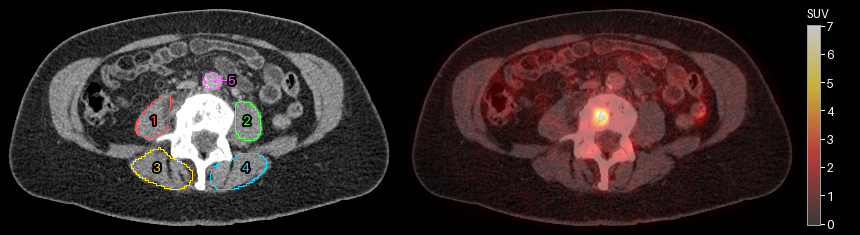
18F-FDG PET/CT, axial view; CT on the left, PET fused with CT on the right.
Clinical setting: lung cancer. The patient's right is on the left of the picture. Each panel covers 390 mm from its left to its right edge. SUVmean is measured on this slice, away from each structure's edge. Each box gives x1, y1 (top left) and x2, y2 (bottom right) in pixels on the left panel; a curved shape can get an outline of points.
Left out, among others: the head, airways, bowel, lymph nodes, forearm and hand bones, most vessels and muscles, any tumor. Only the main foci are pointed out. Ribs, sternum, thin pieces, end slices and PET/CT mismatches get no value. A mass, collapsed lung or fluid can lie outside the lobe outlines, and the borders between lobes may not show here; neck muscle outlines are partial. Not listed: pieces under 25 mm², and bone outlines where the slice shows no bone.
The slice passes through the abdomen.
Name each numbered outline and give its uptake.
1: right psoas muscle, mean SUV 0.8
2: left psoas muscle, mean SUV 0.7
3: right paraspinal muscles, mean SUV 0.7
4: left paraspinal muscles, mean SUV 0.7
5: aorta, mean SUV 1.5
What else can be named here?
IVC: x1=181 y1=79 x2=197 y2=88
Vertebrae (parts of two levels): x1=158 y1=95 x2=232 y2=160 and outline 188,144 194,147 198,160 206,163 203,170 203,189 196,188 198,167 195,161 189,157 179,157 179,152 and x1=208 y1=149 x2=224 y2=163; mean SUV 1.7 away from the focus
Focal uptake in the spine, at x1=191 y1=109 x2=204 y2=124: peak above the display maximum of SUV 7.